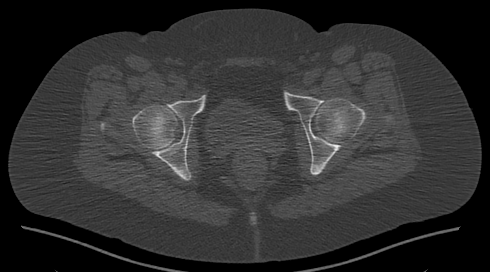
CT, axial slice, bone window.
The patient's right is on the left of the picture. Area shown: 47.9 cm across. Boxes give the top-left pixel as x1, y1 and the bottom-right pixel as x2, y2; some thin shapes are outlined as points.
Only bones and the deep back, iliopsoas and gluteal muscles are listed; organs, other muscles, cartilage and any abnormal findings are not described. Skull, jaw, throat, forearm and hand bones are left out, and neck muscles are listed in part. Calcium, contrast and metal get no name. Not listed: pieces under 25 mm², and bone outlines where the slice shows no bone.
Pelvic level.
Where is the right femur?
At x1=130 y1=104 x2=177 y2=149 and x1=100 y1=122 x2=107 y2=130.
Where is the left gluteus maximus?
Outline 403,136 412,139 416,154 415,162 407,172 322,212 296,218 277,215 274,207 282,200 338,176 362,160 390,150.
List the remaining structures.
Left acetabulum, superior pubic ramus and ischium: outline 283,91 324,100 321,109 316,110 316,115 310,120 310,127 316,136 338,140 341,147 318,175 309,173 311,151 308,139 297,114 286,107
Coccyx or lowest sacrum: x1=249 y1=213 x2=256 y2=224
Right iliopsoas: x1=142 y1=71 x2=170 y2=95
Left femur: x1=316 y1=98 x2=369 y2=143 and x1=384 y1=115 x2=393 y2=124
Right gluteus minimus: x1=108 y1=117 x2=121 y2=139
Right gluteus medius: x1=83 y1=93 x2=108 y2=146
Right hip bone around the acetabulum: outline 203,94 202,110 196,114 188,137 185,158 192,176 186,181 151,151 154,147 176,142 182,136 182,120 168,112 166,103 198,99
Right gluteus maximus: outline 88,143 108,159 133,165 169,187 222,208 227,218 224,223 209,224 173,215 92,181 80,167 80,157
Left iliopsoas: x1=319 y1=68 x2=352 y2=96